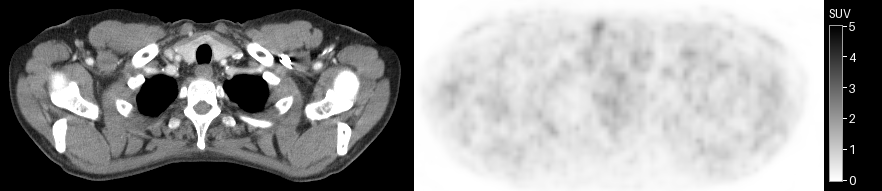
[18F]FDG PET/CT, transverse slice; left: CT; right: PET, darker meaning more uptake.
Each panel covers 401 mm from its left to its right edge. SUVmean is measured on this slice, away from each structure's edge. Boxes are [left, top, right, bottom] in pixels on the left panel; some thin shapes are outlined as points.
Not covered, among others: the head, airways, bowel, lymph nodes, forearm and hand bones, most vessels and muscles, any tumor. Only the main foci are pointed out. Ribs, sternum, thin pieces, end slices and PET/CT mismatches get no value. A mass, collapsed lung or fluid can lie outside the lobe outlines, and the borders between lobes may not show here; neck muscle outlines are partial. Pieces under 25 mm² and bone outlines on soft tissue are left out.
Lower neck and top of the chest.
On this slice:
- Left upper lobe: [226, 76, 266, 110]; SUVmean 0.5
- Right upper lobe: [138, 76, 176, 113]; SUVmean 0.4
- Left thyroid lobe: [201, 35, 231, 60]; SUVmean 1.1
- Right thyroid lobe: [177, 37, 200, 63]; SUVmean 0.9
- Left deep back muscles: [207, 122, 239, 147]; SUVmean 0.5
- Right deep back muscles: [164, 119, 196, 146]; SUVmean 0.5
- Left clavicle: [248, 44, 273, 63]; SUVmean 0.6
- Right clavicle: [131, 45, 156, 69]; SUVmean 0.4
- Left humerus: [330, 69, 359, 102]; SUVmean 1.0
- Right humerus: [49, 71, 73, 94]
- Left scapula: [305, 89, 352, 119] and [337, 122, 351, 153]; SUVmean 0.7
- Right scapula: [50, 82, 98, 118] and [52, 118, 66, 151]; SUVmean 0.9
- Vertebrae (parts of two levels): [184, 80, 220, 149] and [223, 116, 234, 126] and [169, 119, 179, 126]; SUVmean 1.2
- Right ribs: [129, 76, 143, 87] and [179, 88, 185, 97] and [116, 100, 131, 116]
- Left ribs: [263, 73, 279, 84] and [217, 87, 225, 97] and [277, 97, 291, 113] and [244, 117, 269, 126]